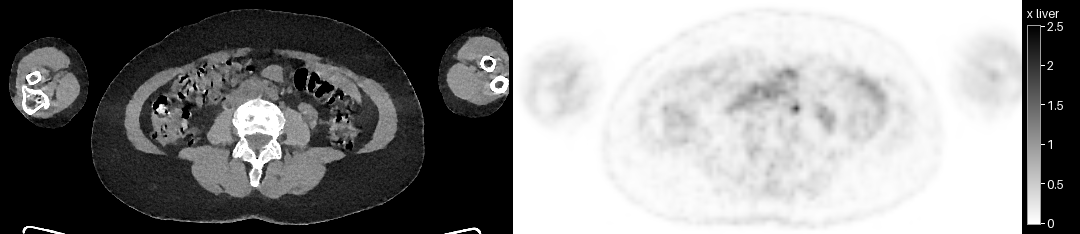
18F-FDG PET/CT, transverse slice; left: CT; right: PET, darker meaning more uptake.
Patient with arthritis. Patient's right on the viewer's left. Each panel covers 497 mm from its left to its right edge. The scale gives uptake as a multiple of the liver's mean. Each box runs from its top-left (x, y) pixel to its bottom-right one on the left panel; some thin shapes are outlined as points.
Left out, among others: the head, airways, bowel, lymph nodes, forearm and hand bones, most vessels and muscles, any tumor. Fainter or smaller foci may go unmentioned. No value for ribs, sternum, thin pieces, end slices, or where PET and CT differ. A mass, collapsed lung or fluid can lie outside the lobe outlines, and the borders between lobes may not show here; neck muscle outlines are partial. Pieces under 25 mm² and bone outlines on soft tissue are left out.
Abdominal level.
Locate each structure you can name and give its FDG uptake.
Anatomy and uptake:
Left deep back muscles: (265, 154) to (320, 196); mean uptake 0.2 times the liver's
Right deep back muscles: (194, 152) to (247, 194); mean uptake 0.2 times the liver's
Left psoas: (285, 109) to (308, 144); mean uptake 0.2 times the liver's
Right psoas: (209, 109) to (231, 142); mean uptake 0.2 times the liver's
Vertebrae (parts of two levels): (232, 99) to (283, 158) and (239, 147) to (274, 186); mean uptake 0.4 times the liver's